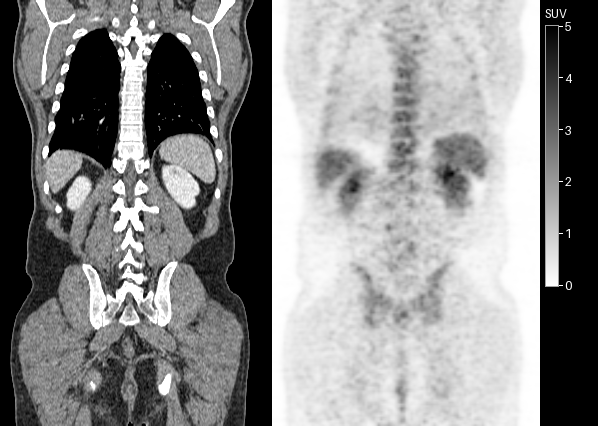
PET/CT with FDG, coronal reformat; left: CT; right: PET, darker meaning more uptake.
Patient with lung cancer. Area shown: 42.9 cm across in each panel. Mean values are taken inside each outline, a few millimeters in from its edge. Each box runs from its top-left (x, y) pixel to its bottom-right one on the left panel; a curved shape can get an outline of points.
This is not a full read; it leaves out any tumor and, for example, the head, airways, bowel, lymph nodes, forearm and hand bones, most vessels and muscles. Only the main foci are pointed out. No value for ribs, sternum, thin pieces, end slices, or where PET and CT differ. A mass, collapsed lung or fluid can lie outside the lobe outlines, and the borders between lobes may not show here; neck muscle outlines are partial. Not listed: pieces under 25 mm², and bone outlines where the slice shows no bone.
The plane lies in the back part of the trunk.
The left kidney is at (162, 165) to (198, 207), mean SUV 3.2. Right kidney, (67, 176) to (90, 207), mean SUV 3.3. Liver (46, 150) to (81, 192): mean SUV 2.6. The lower lobe of the left lung is at (145, 62) to (210, 155), mean SUV 1.1. Lower lobe of the right lung, (49, 73) to (118, 166), mean SUV 0.9. The upper lobe of the left lung is at (150, 36) to (197, 76), mean SUV 0.8. The upper lobe of the right lung is at (65, 30) to (119, 83), mean SUV 0.7. Spleen (159, 135) to (215, 183): mean SUV 2.6. Left paraspinal muscles (136, 216) to (170, 265) and (138, 0) to (158, 31): mean SUV 1.0. Right paraspinal muscles, (87, 216) to (121, 284) and (109, 0) to (130, 31), mean SUV 0.9. Left gluteus maximus, (180, 306) to (240, 425), mean SUV 0.6. The right gluteus maximus is at (23, 298) to (83, 425), mean SUV 0.6. The left gluteus medius is at (171, 265) to (202, 322), mean SUV 0.7. Right gluteus medius (60, 265) to (89, 322): mean SUV 0.7. Left iliac bone, (154, 261) to (175, 326), mean SUV 2.0. The left ischium is at (159, 373) to (170, 393), mean SUV 1.1. Right iliac bone (82, 265) to (105, 327): mean SUV 1.9. Right ischium: (90, 381) to (93, 386). Sacrum outline (124, 281) (140, 287) (143, 298) (151, 291) (150, 305) (153, 310) (156, 310) (156, 322) (149, 320) (147, 315) (138, 307) (133, 295) (130, 292) (126, 292) (123, 301) (114, 314) (111, 315) (108, 324) (103, 326) (103, 312) (108, 309) (107, 295) (116, 298) (115, 291) (121, 288) and (119, 308) to (138, 326): mean SUV 1.8. Left scapula, outline (221, 0) (233, 0) (233, 3) (232, 5) (231, 5) (230, 7) (229, 7) (227, 9) (227, 10) (225, 11) (224, 14) (222, 15) (220, 20) (219, 20) (218, 22) (214, 24) (212, 28) (212, 31) (211, 32) (211, 35) (213, 39) (214, 46) (216, 49) (216, 53) (218, 54) (218, 61) (219, 62) (219, 72) (220, 73) (219, 75) (219, 83) (218, 83) (217, 82) (217, 60) (216, 59) (216, 56) (215, 55) (215, 53) (214, 52) (214, 49) (212, 46) (212, 41) (209, 35) (209, 32) (206, 26) (204, 25) (203, 23) (201, 23) (200, 22) (194, 22) (194, 21) (192, 20) (192, 17) (195, 17) (195, 18) (197, 19) (198, 21) (201, 21) (202, 23) (210, 23) (211, 21) (213, 21) (214, 20) (215, 13) (217, 12) (217, 9) (219, 8) (219, 6) (220, 5) (220, 2), mean SUV 1.0. Right scapula at outline (36, 0) (44, 0) (47, 18) (52, 23) (67, 21) (73, 15) (70, 22) (57, 23) (49, 36) (45, 51) (44, 82) (42, 82) (42, 60) (49, 35) (49, 26). The vertebrae (parts of 17 levels) are at (131, 6) to (136, 12) and (131, 17) to (136, 25) and (112, 19) to (117, 27) and (148, 21) to (153, 29) and (125, 28) to (140, 37) and (135, 34) to (149, 46) and (117, 36) to (130, 46) and (124, 47) to (142, 65) and (124, 68) to (142, 80) and (121, 83) to (142, 95) and (121, 96) to (141, 108) and (120, 111) to (141, 123) and (119, 126) to (141, 140) and (118, 143) to (142, 157) and (117, 160) to (125, 172) and (135, 160) to (142, 172) and (112, 180) to (124, 192) and (134, 180) to (147, 194) and outline (117, 197) (121, 199) (121, 208) (123, 206) (124, 208) (133, 208) (136, 205) (137, 197) (139, 197) (143, 205) (148, 208) (156, 206) (158, 211) (137, 209) (136, 230) (130, 219) (126, 221) (124, 228) (119, 230) (119, 220) (122, 212) (120, 209) (112, 209) and (114, 221) to (117, 230) and (139, 221) to (142, 230) and (122, 229) to (134, 249) and (136, 244) to (138, 249) and (139, 244) to (142, 250) and (119, 251) to (137, 267) and (123, 266) to (142, 282), mean SUV 2.6. Right ribs: (73, 30) to (86, 38) and (109, 34) to (116, 40) and (67, 45) to (74, 55) and (118, 47) to (122, 57) and (121, 60) to (124, 70) and (61, 64) to (67, 74) and (56, 83) to (62, 93) and (53, 101) to (58, 112) and (49, 122) to (55, 132) and (43, 146) to (48, 157) and (113, 160) to (116, 166) and (44, 180) to (48, 192) and (56, 205) to (60, 211). Left ribs: (150, 34) to (157, 42) and (176, 34) to (189, 44) and (143, 47) to (150, 55) and (192, 53) to (200, 61) and (143, 62) to (145, 68) and (199, 71) to (205, 82) and (202, 90) to (210, 100) and (206, 107) to (212, 117) and (209, 126) to (216, 136) and (215, 148) to (221, 160) and (145, 161) to (148, 166) and (215, 188) to (219, 196).
Increased uptake in or close to the left kidney lies at (172, 173) to (180, 177); peak above the display maximum of SUV 5.